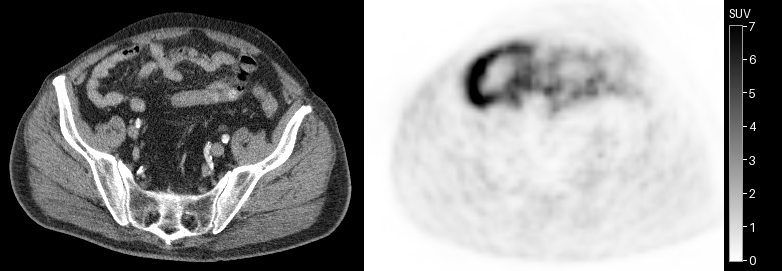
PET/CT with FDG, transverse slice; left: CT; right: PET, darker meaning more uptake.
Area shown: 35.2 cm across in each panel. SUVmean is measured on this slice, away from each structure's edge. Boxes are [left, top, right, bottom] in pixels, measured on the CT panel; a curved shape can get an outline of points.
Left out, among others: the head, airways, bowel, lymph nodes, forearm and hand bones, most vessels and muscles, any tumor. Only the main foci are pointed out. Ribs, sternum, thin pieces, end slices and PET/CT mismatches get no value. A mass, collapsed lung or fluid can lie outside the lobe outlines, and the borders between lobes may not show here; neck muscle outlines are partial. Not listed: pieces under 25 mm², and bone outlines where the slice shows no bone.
Pelvis.
[{"structure": "left iliac artery", "location": "[222, 134, 230, 143]"}, {"structure": "right iliac artery", "location": "[135, 121, 141, 126]"}, {"structure": "left iliac vein", "location": "[211, 142, 224, 155]"}, {"structure": "right iliac vein", "location": "[128, 125, 138, 138]"}, {"structure": "left paraspinal muscles", "location": "[183, 239, 198, 246]"}, {"structure": "right paraspinal muscles", "location": "[135, 230, 161, 244]"}, {"structure": "left gluteus maximus", "location": "[217, 204, 318, 247]", "uptake": "mean SUV 0.6"}, {"structure": "right gluteus maximus", "location": "outline 31,170 68,195 110,216 121,228 121,235 112,237 51,214 32,192 29,183", "uptake": "mean SUV 0.6"}, {"structure": "left gluteus medius", "location": "[246, 131, 330, 210]", "uptake": "mean SUV 0.8"}, {"structure": "right gluteus medius", "location": "[26, 113, 94, 194]", "uptake": "mean SUV 0.7"}, {"structure": "left gluteus minimus", "location": "outline 305,118 316,122 315,137 307,152 284,174 263,180 268,171 289,157 296,144 300,122", "uptake": "mean SUV 0.6"}, {"structure": "right gluteus minimus", "location": "outline 49,94 54,96 57,126 81,154 85,164 71,157 49,133 45,118", "uptake": "mean SUV 0.9"}, {"structure": "left iliopsoas muscle", "location": "[231, 105, 298, 164]", "uptake": "mean SUV 0.7"}, {"structure": "right iliopsoas muscle", "location": "[72, 102, 124, 150]", "uptake": "mean SUV 0.7"}, {"structure": "left iliac bone", "location": "outline 303,105 308,105 310,110 299,122 288,157 256,181 233,217 219,232 214,232 217,201 225,189 226,176 235,168 256,164 271,153", "uptake": "mean SUV 0.9"}, {"structure": "right iliac bone", "location": "outline 57,76 64,76 71,117 79,135 116,161 125,191 125,220 122,223 115,220 106,206 88,159 62,132 57,91 52,83", "uptake": "mean SUV 0.9"}, {"structure": "sacrum", "location": "[118, 165, 225, 244]", "uptake": "mean SUV 0.8"}]
There is increased uptake at [101, 43, 170, 108] and [179, 84, 195, 94] (brightest of these: peak above the display maximum of SUV 7).